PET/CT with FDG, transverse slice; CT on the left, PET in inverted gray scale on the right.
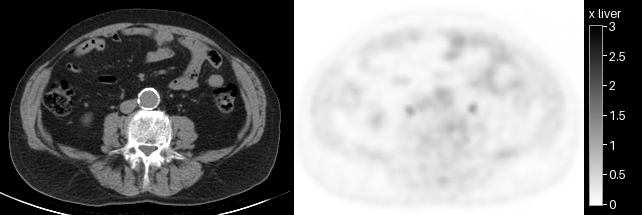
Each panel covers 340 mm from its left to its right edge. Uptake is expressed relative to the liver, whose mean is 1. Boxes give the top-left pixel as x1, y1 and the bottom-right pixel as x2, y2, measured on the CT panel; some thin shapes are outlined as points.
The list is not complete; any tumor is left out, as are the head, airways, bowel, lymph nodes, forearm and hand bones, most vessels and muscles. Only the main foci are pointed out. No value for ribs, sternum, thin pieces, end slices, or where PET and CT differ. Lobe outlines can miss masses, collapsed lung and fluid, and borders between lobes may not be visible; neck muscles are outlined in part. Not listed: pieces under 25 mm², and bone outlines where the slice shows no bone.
Abdomen.
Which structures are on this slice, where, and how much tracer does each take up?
Right kidney at x1=83 y1=115 x2=91 y2=123. The aorta is at x1=138 y1=88 x2=160 y2=108, mean uptake 0.7 times the liver's. Inferior vena cava: x1=120 y1=99 x2=135 y2=112. Left deep back muscles x1=152 y1=161 x2=201 y2=194: mean uptake 0.3 times the liver's. Right deep back muscles x1=93 y1=163 x2=141 y2=194: mean uptake 0.3 times the liver's. Left psoas x1=173 y1=117 x2=194 y2=148: mean uptake 0.4 times the liver's. The right psoas is at x1=104 y1=114 x2=120 y2=147, mean uptake 0.3 times the liver's. Vertebrae (parts of two levels) outline 141,111 162,113 167,118 170,127 168,146 183,157 172,157 168,161 152,157 147,166 145,184 145,165 141,156 128,160 122,153 110,153 121,149 128,142 129,126 135,115 and x1=151 y1=158 x2=159 y2=165 and x1=133 y1=160 x2=137 y2=166: mean uptake 0.5 times the liver's.